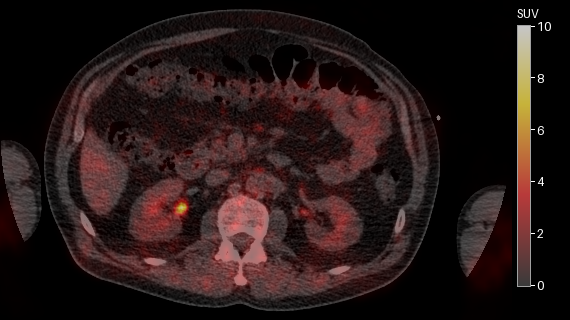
PET/CT with FDG, axial view; fused image.
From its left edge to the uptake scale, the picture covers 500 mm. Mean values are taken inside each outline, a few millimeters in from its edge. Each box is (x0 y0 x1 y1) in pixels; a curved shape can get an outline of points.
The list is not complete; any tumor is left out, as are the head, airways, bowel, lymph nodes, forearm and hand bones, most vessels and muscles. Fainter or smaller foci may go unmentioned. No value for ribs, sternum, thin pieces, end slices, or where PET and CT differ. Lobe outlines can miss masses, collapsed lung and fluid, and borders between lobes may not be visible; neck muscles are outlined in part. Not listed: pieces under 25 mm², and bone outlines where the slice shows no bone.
Abdomen.
The left kidney is at (304 195 362 249), SUVmean 1.5. The right kidney is at (129 178 182 240), SUVmean 1.6. Liver (80 129 128 214): SUVmean 1.3. The pancreas is at (198 139 242 161), SUVmean 1.0. The aorta is at (246 176 265 194), SUVmean 1.3. Inferior vena cava (206 169 228 185): SUVmean 0.8. Left deep back muscles, (251 255 320 295), SUVmean 1.1. Right deep back muscles, (158 253 233 294), SUVmean 1.1. Left psoas (271 209 285 240): SUVmean 0.4. Right psoas, (201 210 214 240), SUVmean 0.4. Vertebrae (parts of two levels), (215 195 268 262) and (226 247 237 260) and (244 250 256 262) and (235 270 245 285), SUVmean 2.1. The right ribs are at (75 132 82 140) and (81 212 94 234) and (144 258 163 263). Left ribs: (395 207 404 231) and (331 266 348 272).
Increased uptake in or close to the right kidney lies at (175 201 186 213); peak SUV 8.7 in this picture.